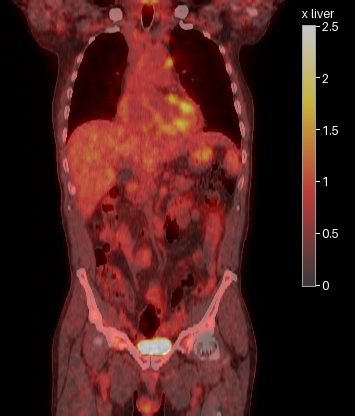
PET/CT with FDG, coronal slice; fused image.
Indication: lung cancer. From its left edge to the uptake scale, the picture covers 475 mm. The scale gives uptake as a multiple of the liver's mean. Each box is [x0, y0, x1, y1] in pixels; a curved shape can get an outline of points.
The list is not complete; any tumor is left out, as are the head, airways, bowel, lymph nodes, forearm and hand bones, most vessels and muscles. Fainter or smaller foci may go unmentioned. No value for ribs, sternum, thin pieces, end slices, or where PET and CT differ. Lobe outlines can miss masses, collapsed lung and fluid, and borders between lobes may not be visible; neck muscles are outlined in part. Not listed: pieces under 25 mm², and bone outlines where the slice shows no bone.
The plane lies in the middle of the trunk.
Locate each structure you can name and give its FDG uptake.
[{"structure": "urinary bladder", "location": "[135, 341, 169, 352]", "uptake": "peak above 2.5 times the liver's mean, the top of the scale"}, {"structure": "gallbladder", "location": "[117, 175, 126, 184]"}, {"structure": "liver", "location": "outline 99,119 100,122 114,122 115,125 120,125 121,128 126,128 127,131 132,131 133,134 147,134 148,138 156,138 157,134 158,138 196,138 197,134 213,134 213,137 216,138 216,143 203,143 202,140 194,140 183,155 178,155 177,159 170,159 169,162 157,165 153,171 140,171 136,165 131,165 127,159 124,159 123,162 120,159 114,159 112,168 116,172 115,184 100,197 89,218 83,218 78,205 77,188 70,174 67,159 67,141 72,131 75,131 80,125 86,125 87,122 98,122", "uptake": "here 1.0 times the whole liver's mean"}, {"structure": "left lower lobe", "location": "[208, 100, 240, 143]", "uptake": "mean uptake 0.2 times the liver's"}, {"structure": "right lower lobe", "location": "[69, 128, 71, 133]"}, {"structure": "right middle lobe", "location": "[69, 91, 118, 127]", "uptake": "mean uptake 0.3 times the liver's"}, {"structure": "left upper lobe", "location": "[170, 28, 231, 118]", "uptake": "mean uptake 0.3 times the liver's"}, {"structure": "right upper lobe", "location": "[74, 34, 126, 93]", "uptake": "mean uptake 0.3 times the liver's"}, {"structure": "pancreas", "location": "[127, 181, 153, 202] and [174, 175, 193, 193]", "uptake": "mean uptake 0.7 times the liver's"}, {"structure": "spleen", "location": "[223, 150, 239, 174]", "uptake": "mean uptake 0.9 times the liver's"}, {"structure": "stomach", "location": "[188, 141, 212, 174]", "uptake": "mean uptake 1.0 times the liver's"}, {"structure": "left thyroid lobe", "location": "[154, 9, 158, 21]"}, {"structure": "right thyroid lobe", "location": "[137, 9, 140, 18]"}, {"structure": "myocardium", "location": "outline 168,100 190,100 191,103 195,103 198,106 200,121 195,130 187,130 187,128 192,127 195,121 195,113 192,112 192,109 188,105 173,105 and outline 154,116 156,119 158,119 159,122 161,122 162,125 164,125 165,128 172,128 173,131 180,131 180,133 166,133 165,130 159,130 159,128 155,124"}, {"structure": "right atrium", "location": "[117, 94, 152, 130]", "uptake": "mean uptake 0.9 times the liver's"}, {"structure": "left ventricle", "location": "[154, 103, 194, 130]", "uptake": "mean uptake 1.1 times the liver's"}, {"structure": "aorta", "location": "[136, 47, 166, 105]", "uptake": "mean uptake 0.8 times the liver's"}, {"structure": "left iliac artery", "location": "[184, 316, 187, 318]"}, {"structure": "right iliac artery", "location": "[119, 313, 123, 318]"}, {"structure": "left external iliac or femoral vein", "location": "[181, 319, 186, 327]"}, {"structure": "right external iliac or femoral vein", "location": "[120, 319, 124, 324]"}, {"structure": "portal and splenic vein", "location": "outline 114,160 120,160 121,163 127,160 131,166 136,166 143,175 149,175 150,180 141,180 137,174 128,171 127,168 121,168 120,165 113,165 and [153, 185, 156, 190]"}, {"structure": "pulmonary artery", "location": "[151, 66, 169, 87]", "uptake": "mean uptake 0.8 times the liver's"}, {"structure": "left gluteus medius", "location": "[226, 291, 244, 340]", "uptake": "mean uptake 0.4 times the liver's"}, {"structure": "right gluteus medius", "location": "[67, 297, 77, 321]"}, {"structure": "left gluteus minimus", "location": "[218, 294, 231, 343]", "uptake": "mean uptake 0.4 times the liver's"}, {"structure": "right gluteus minimus", "location": "[77, 288, 85, 321]", "uptake": "mean uptake 0.5 times the liver's"}, {"structure": "left iliopsoas", "location": "outline 217,288 216,296 211,300 210,306 207,307 202,318 196,324 189,324 188,313 190,307 195,307 196,303 200,303 201,300 207,300 and [201, 366, 214, 381]", "uptake": "mean uptake 0.4 times the liver's"}, {"structure": "right iliopsoas", "location": "[94, 294, 118, 327] and [86, 353, 104, 368]", "uptake": "mean uptake 0.5 times the liver's"}, {"structure": "left ilium, acetabulum and pubic bone", "location": "outline 225,272 232,272 235,275 235,281 229,282 218,300 212,334 199,334 194,346 188,352 174,349 173,352 169,353 168,359 162,362 155,371 154,368 151,368 151,357 161,357 162,353 167,353 178,340 181,332 186,332 187,328 192,328 193,325 198,325 202,321 214,297 217,296", "uptake": "mean uptake 0.8 times the liver's"}, {"structure": "right ilium, acetabulum and pubic bone", "location": "outline 78,269 84,269 88,287 93,294 96,309 101,316 102,327 115,328 116,332 123,332 132,346 136,347 139,353 143,353 144,357 148,357 149,365 147,368 142,368 128,349 116,349 115,346 109,346 103,332 98,331 94,321 90,321 86,291 83,285 80,284 80,278 77,274", "uptake": "mean uptake 0.9 times the liver's"}, {"structure": "left clavicle", "location": "[176, 6, 187, 18]"}, {"structure": "right clavicle", "location": "[110, 9, 121, 21]"}, {"structure": "left femur", "location": "[193, 335, 219, 362] and [217, 413, 220, 415]", "uptake": "mean uptake 0.3 times the liver's"}, {"structure": "right femur", "location": "[94, 338, 101, 346]"}, {"structure": "left humerus", "location": "[247, 9, 256, 18]"}, {"structure": "right ribs", "location": "[108, 28, 118, 33] and [89, 38, 93, 43] and [78, 56, 82, 62] and [72, 72, 76, 80] and [67, 88, 71, 99] and [64, 106, 68, 118] and [63, 128, 66, 140] and [64, 160, 67, 171] and [68, 181, 74, 193]"}, {"structure": "left ribs", "location": "[180, 22, 191, 30] and [203, 31, 209, 37] and [219, 47, 224, 52] and [226, 66, 230, 74] and [231, 84, 235, 93] and [235, 103, 240, 115] and [240, 122, 244, 137] and [242, 150, 246, 162] and [238, 178, 243, 187]"}]
There is a focus of increased uptake in the chest, left of the midline, next to the left upper lobe and the pulmonary artery (peak uptake 1.6 times the liver's mean), at [166, 59, 172, 65].